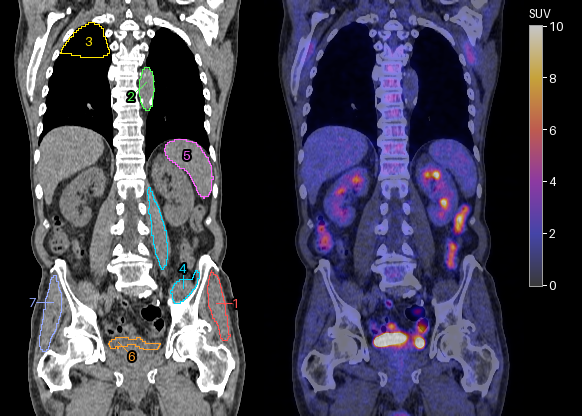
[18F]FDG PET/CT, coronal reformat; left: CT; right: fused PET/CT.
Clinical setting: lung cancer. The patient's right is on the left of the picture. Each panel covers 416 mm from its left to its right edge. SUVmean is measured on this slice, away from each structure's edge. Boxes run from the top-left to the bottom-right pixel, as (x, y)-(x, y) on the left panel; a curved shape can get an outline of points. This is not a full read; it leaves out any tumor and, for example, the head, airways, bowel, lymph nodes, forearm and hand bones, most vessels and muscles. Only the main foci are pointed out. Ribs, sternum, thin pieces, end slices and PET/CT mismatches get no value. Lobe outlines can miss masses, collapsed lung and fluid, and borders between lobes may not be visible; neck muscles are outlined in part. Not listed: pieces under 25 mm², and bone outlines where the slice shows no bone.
The plane lies in the back part of the trunk.
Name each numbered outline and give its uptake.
1: left gluteus medius, SUVmean about 0.9
2: aorta, SUVmean about 1.4
3: right upper lobe, SUVmean about 0.5
4: left iliopsoas, SUVmean about 0.8
5: spleen, SUVmean about 2.1
6: urinary bladder, peak over SUV 10, where the scale ends
7: right gluteus medius, SUVmean about 1.1
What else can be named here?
Left kidney: (151, 156)-(193, 226); SUVmean about 3.0
Right kidney: (59, 167)-(105, 226); SUVmean about 2.9
Liver: (37, 126)-(103, 205); SUVmean about 1.9
Left lower lobe: (146, 49)-(208, 156); SUVmean about 0.3
Right lower lobe: (39, 54)-(111, 145); SUVmean about 0.4
Left upper lobe: (148, 28)-(187, 59); SUVmean about 0.3
Right iliac artery: (101, 294)-(105, 299) and (98, 309)-(102, 314)
Left iliac vein: (157, 290)-(161, 295)
Right iliac vein: (104, 285)-(114, 312); SUVmean about 1.1
Left deep back muscles: (131, 0)-(148, 21); SUVmean about 1.1
Right deep back muscles: (106, 0)-(124, 23); SUVmean about 1.4
Left gluteus minimus: outline (203, 290) (206, 294) (208, 316) (213, 320) (217, 330) (218, 338) (216, 342) (212, 338) (212, 332) (208, 324) (200, 318) (200, 313) (198, 312) (198, 300); SUVmean about 1.0
Right gluteus minimus: outline (63, 298) (70, 305) (69, 325) (63, 330) (62, 338) (55, 348) (49, 349) (63, 318); SUVmean about 0.9
Right psoas: (90, 184)-(114, 278); SUVmean about 0.8
Right iliopsoas: (67, 274)-(97, 308); SUVmean about 1.0
Left ilium and acetabulum: outline (203, 255) (208, 255) (218, 270) (213, 267) (210, 268) (197, 300) (197, 319) (205, 322) (209, 331) (201, 334) (184, 334) (179, 336) (177, 340) (174, 338) (171, 348) (175, 350) (178, 356) (180, 354) (178, 357) (181, 359) (165, 357) (167, 337) (172, 327) (172, 305) (183, 302) (196, 288) (200, 278) (200, 259); SUVmean about 0.9
Left inferior pubic (ischiopubic) ramus: (147, 369)-(155, 383)
Right ilium and acetabulum: outline (56, 259) (64, 262) (65, 280) (70, 291) (82, 304) (91, 309) (95, 317) (95, 325) (103, 347) (103, 361) (101, 359) (90, 361) (94, 350) (97, 348) (94, 342) (90, 342) (85, 338) (71, 338) (64, 334) (64, 330) (71, 325) (71, 305) (60, 284) (59, 275) (54, 269) (50, 271); SUVmean about 0.9
Right inferior pubic (ischiopubic) ramus: (115, 371)-(122, 385)
Sacrum: (142, 292)-(147, 295)
Left clavicle: (177, 0)-(194, 3)
Left femur: (176, 330)-(233, 396); SUVmean about 0.7
Right femur: (37, 335)-(92, 391); SUVmean about 0.6
Left humerus: (207, 0)-(221, 12)
Left scapula: (180, 6)-(217, 44); SUVmean about 1.1
Right scapula: outline (51, 9) (57, 13) (64, 13) (67, 9) (69, 9) (69, 12) (54, 21) (48, 30) (36, 69) (33, 89) (31, 95) (29, 95) (26, 85) (27, 69) (31, 61) (35, 41) (37, 37) (43, 36) (47, 29) (47, 19); SUVmean about 1.5
Vertebrae (parts of 17 levels): (125, 0)-(129, 3) and (126, 9)-(131, 18) and (106, 15)-(114, 23) and (144, 15)-(150, 25) and (120, 21)-(138, 29) and (115, 32)-(125, 38) and (134, 32)-(143, 38) and (116, 45)-(139, 59) and (112, 62)-(136, 76) and (112, 77)-(136, 91) and (112, 92)-(138, 106) and (113, 107)-(140, 121) and (113, 122)-(142, 140) and (113, 141)-(143, 156) and (114, 159)-(145, 179) and (117, 180)-(143, 198) and (117, 202)-(122, 213) and (139, 202)-(145, 213) and (111, 221)-(122, 233) and (139, 221)-(148, 233) and outline (118, 244) (122, 245) (122, 250) (125, 253) (130, 251) (131, 253) (136, 253) (142, 259) (146, 259) (120, 259) (113, 263) (111, 260) (116, 259) (118, 256) (117, 254) (113, 254) (113, 251) and (137, 244)-(148, 254) and (107, 262)-(155, 288); SUVmean about 2.4
Right ribs: (93, 15)-(105, 21) and (63, 30)-(70, 40) and (105, 30)-(111, 36) and (110, 41)-(117, 50) and (52, 51)-(58, 61) and (112, 52)-(115, 61) and (46, 67)-(51, 78) and (42, 86)-(47, 96) and (39, 105)-(44, 115) and (37, 122)-(42, 136) and (34, 150)-(38, 162) and (36, 186)-(41, 198) and (43, 221)-(47, 228)
Left ribs: (153, 19)-(167, 27) and (178, 30)-(189, 44) and (147, 30)-(153, 36) and (140, 43)-(147, 51) and (139, 52)-(143, 65) and (196, 54)-(200, 65) and (200, 73)-(205, 83) and (203, 90)-(209, 100) and (204, 107)-(210, 115) and (204, 122)-(209, 132) and (210, 146)-(214, 160) and (212, 186)-(216, 198) and (207, 217)-(210, 224)
Increased uptake in or close to the urinary bladder lies at (109, 320)-(162, 349); peak over SUV 10, where the scale ends. On PET there is increased uptake at (159, 169)-(176, 183), (175, 197)-(185, 211) and (175, 212)-(178, 216), in or next to the left kidney (highest among them: peak over SUV 10, where the scale ends). Increased uptake in or close to the right kidney lies at (71, 187)-(80, 194), (76, 212)-(78, 214) and (87, 174)-(97, 185); brightest of these: peak SUV 7.4 in this picture.
Focal uptake in the chest, left of the midline, at (201, 43)-(210, 63): peak SUV 4.0 in this picture. A focus of increased uptake lies in the chest, right of the midline, next to the right scapula, at (43, 43)-(48, 53); peak SUV 3.5 in this picture.
There is also increased uptake at (182, 242)-(192, 267) and (54, 225)-(64, 246) (highest among them: peak SUV 7.5 in this picture), outside the named organs. Uptake is also increased at (189, 206)-(203, 233) (peak over SUV 10, where the scale ends).